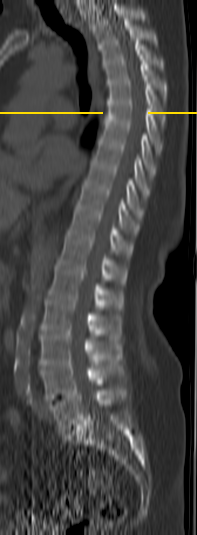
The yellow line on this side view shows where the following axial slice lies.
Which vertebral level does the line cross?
The line crosses the T6 vertebral body.
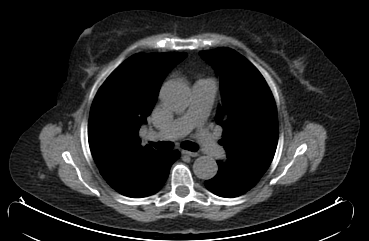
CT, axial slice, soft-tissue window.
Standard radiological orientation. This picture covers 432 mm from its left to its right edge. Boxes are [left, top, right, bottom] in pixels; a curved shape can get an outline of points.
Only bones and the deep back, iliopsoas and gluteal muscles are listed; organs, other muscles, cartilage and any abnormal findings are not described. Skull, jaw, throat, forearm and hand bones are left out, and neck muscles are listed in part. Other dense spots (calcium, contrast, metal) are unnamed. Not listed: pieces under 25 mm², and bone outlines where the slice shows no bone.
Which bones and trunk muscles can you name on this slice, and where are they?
The part of T5 is at [179, 203, 184, 212]. T6: outline 178,165 188,169 192,189 207,198 208,204 191,199 184,202 170,200 156,205 159,198 171,191 172,172. Left rib 4 at [256, 64, 279, 105]. Left rib 5 at [271, 137, 282, 172]. The left rib 6 is at [204, 191, 244, 204]. Right rib 4 at [89, 67, 113, 100]. Right rib 5: [81, 123, 90, 162]. Right rib 6 at [117, 195, 158, 204]. Sternum at [171, 39, 197, 49]. Left scapula at [271, 144, 306, 183]. Right scapula: [62, 152, 98, 194]. The left paraspinal muscles are at [186, 203, 214, 214]. The right paraspinal muscles are at [148, 203, 177, 214].